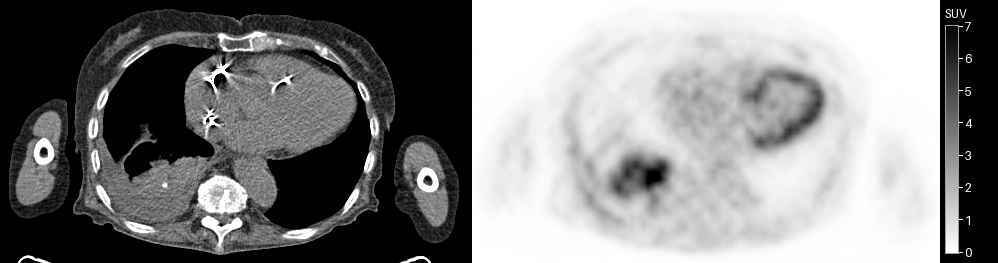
FDG PET/CT, axial slice; CT on the left, PET in inverted gray scale on the right.
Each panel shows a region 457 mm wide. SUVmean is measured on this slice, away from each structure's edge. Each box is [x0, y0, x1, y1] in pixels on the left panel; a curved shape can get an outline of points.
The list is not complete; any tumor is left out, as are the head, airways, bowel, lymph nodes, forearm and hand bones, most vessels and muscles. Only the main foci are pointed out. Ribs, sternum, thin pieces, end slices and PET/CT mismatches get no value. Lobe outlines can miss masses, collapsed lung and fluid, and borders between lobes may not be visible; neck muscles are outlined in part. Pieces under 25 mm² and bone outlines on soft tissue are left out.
Chest.
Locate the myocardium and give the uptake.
Outline 307,72 327,73 346,81 354,92 354,111 346,125 324,145 301,154 290,154 276,148 276,144 300,144 315,138 329,129 345,108 345,93 341,87 326,80 307,81 281,94 267,92 270,84; SUVmean about 3.2.
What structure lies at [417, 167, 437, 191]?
Left humerus, SUVmean about 0.6.
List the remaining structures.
Right ventricle: [247, 53, 315, 83]; SUVmean about 1.9
Left ribs: [322, 49, 340, 63] and [358, 82, 369, 101] and [370, 119, 377, 135] and [364, 153, 372, 172] and [342, 190, 357, 214] and [282, 229, 314, 237]
Left atrium: [228, 118, 277, 148]; SUVmean about 1.9
Right humerus: [34, 138, 53, 164]; SUVmean about 0.7
Left lower lobe: [265, 142, 366, 228]; SUVmean about 0.6
Right ribs: [122, 47, 147, 66] and [97, 90, 107, 109] and [90, 119, 96, 138] and [91, 150, 98, 172] and [97, 186, 112, 211] and [127, 223, 155, 232]
Aorta: [234, 159, 277, 209]; SUVmean about 1.7
Left upper lobe: [336, 96, 370, 154] and [308, 52, 358, 94]; SUVmean about 0.7
Right deep back muscles: [170, 227, 215, 245]; SUVmean about 1.2
Right middle lobe: [104, 46, 212, 126]; SUVmean about 0.5
Left ventricle: [253, 81, 344, 143]; SUVmean about 2.8
Vertebrae (parts of two levels): [199, 176, 245, 212] and [204, 216, 217, 223] and outline 202,219 221,227 233,223 240,223 241,225 238,228 230,229 219,243 218,233 202,225; SUVmean about 1.7
Right lower lobe: [104, 93, 212, 179]; SUVmean about 0.8
Right atrium: [184, 67, 237, 134]; SUVmean about 2.0
Left deep back muscles: [227, 229, 275, 246]; SUVmean about 1.3
Sternum: [218, 33, 255, 50]
Increased uptake in the chest, right of the midline, next to the right lower lobe covers [141, 156, 199, 207] (peak over SUV 7, where the scale ends).